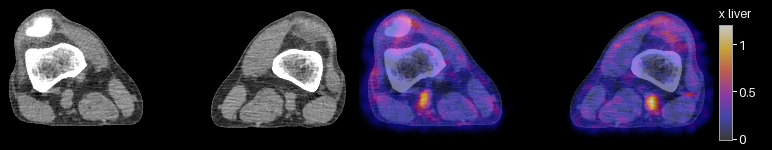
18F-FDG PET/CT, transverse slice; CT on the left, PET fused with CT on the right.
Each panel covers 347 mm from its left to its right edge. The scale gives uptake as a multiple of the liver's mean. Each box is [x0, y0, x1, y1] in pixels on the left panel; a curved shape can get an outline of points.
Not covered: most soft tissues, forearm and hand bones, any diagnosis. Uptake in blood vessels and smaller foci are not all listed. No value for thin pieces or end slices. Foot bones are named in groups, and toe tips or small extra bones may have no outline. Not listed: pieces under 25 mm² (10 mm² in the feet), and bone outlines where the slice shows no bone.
Thigh level.
Anatomy and uptake:
Left femur: [272, 49, 322, 91]; mean uptake 0.1 times the liver's
Right femur: [25, 43, 86, 91]; mean uptake 0.2 times the liver's
Right patella: [25, 15, 52, 36]; mean uptake 0.4 times the liver's